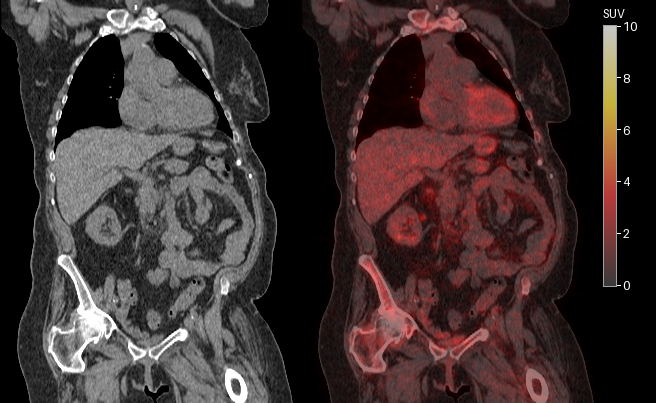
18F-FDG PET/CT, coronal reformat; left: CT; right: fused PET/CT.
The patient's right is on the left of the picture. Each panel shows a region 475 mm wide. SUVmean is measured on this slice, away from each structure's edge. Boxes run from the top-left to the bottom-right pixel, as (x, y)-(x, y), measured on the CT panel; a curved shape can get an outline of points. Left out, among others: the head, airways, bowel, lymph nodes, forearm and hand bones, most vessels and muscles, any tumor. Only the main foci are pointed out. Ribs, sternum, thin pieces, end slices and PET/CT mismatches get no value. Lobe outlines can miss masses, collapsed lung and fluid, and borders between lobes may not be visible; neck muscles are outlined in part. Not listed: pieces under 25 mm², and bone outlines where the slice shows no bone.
The plane lies in the middle of the trunk.
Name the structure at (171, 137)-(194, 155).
Stomach with its contents, mean SUV 2.4.
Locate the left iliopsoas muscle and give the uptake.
At (196, 292)-(222, 359); mean SUV 0.9.
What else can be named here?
Right gluteus medius: (49, 279)-(64, 327); mean SUV 0.7
Upper lobe of the right lung: (68, 36)-(122, 95); mean SUV 0.5
Left pubis: outline (178, 328) (184, 328) (187, 332) (183, 340) (174, 340) (159, 354) (156, 361) (152, 359) (148, 353) (149, 349) (170, 336); mean SUV 2.0
Right pubis: (127, 341)-(144, 361); mean SUV 1.6
Heart muscle: outline (171, 84) (187, 84) (201, 92) (212, 107) (213, 119) (211, 123) (198, 128) (177, 128) (159, 121) (156, 107) (164, 114) (168, 114) (185, 124) (199, 124) (200, 122) (205, 122) (208, 117) (206, 103) (194, 93) (190, 91) (179, 91) (175, 95) (166, 93) (163, 88); mean SUV 2.3
Left external iliac or femoral artery: (190, 307)-(197, 320)
Left external iliac or femoral vein: (184, 315)-(192, 329)
Lower lobe of the right lung: (54, 111)-(120, 149); mean SUV 0.4
Portal or splenic vein: (124, 171)-(144, 179)
Right femur: (48, 315)-(100, 372); mean SUV 1.7
Aorta: (131, 47)-(158, 96); mean SUV 1.3
Sternum: (124, 15)-(156, 31)
Right clavicle: (107, 9)-(127, 27); mean SUV 2.0
Pancreas: (138, 178)-(159, 211) and (165, 157)-(187, 173); mean SUV 2.1
Middle lobe of the right lung: (63, 86)-(122, 115); mean SUV 0.5
Pulmonary artery: (153, 58)-(175, 81); mean SUV 1.0
Right gluteus minimus: outline (63, 272) (70, 277) (73, 283) (75, 299) (67, 318) (61, 325) (56, 325) (63, 314) (63, 307) (68, 297); mean SUV 0.7
Right humerus: (36, 0)-(40, 1)
Left ventricle: (154, 90)-(207, 123); mean SUV 2.3
Left ribs: (171, 34)-(178, 40) and (188, 51)-(194, 59) and (202, 69)-(208, 78) and (214, 92)-(219, 100) and (224, 111)-(230, 121) and (232, 131)-(238, 141) and (237, 159)-(239, 164)
Liver: (55, 127)-(179, 224); mean SUV 2.0
IVC: (131, 129)-(139, 134)
Right ventricle: (157, 120)-(173, 128)
Left femur: (225, 367)-(246, 402); mean SUV 1.5
Left iliac bone: (220, 277)-(229, 293)
Right atrium: (118, 88)-(155, 128); mean SUV 1.6
Right kidney: (85, 204)-(121, 245); mean SUV 2.2
Right external iliac artery: (112, 296)-(117, 301)
Upper lobe of the left lung: outline (156, 34) (168, 34) (175, 39) (201, 69) (217, 104) (222, 109) (231, 131) (231, 136) (222, 128) (216, 126) (220, 123) (220, 114) (216, 110) (216, 105) (211, 97) (203, 89) (188, 80) (168, 57) (165, 57) (157, 50) (154, 40); mean SUV 0.4
Left clavicle: (146, 7)-(155, 18)
Right external iliac or femoral vein: (109, 302)-(115, 312)
Right iliopsoas muscle: (82, 277)-(112, 310); mean SUV 1.0
Right iliac bone and acetabulum: outline (59, 255) (69, 255) (76, 271) (83, 279) (95, 306) (104, 311) (114, 322) (115, 329) (107, 338) (101, 335) (101, 330) (95, 321) (79, 318) (77, 307) (80, 302) (74, 281) (70, 274) (58, 263); mean SUV 2.4
Bladder: (132, 334)-(162, 346); SUV up to 3.4 here
Right ribs: (99, 26)-(109, 36) and (89, 39)-(95, 46) and (76, 56)-(81, 65) and (68, 75)-(71, 83) and (62, 96)-(67, 102) and (56, 111)-(61, 119) and (51, 127)-(55, 136) and (49, 150)-(53, 158) and (51, 172)-(53, 181) and (51, 199)-(53, 203)